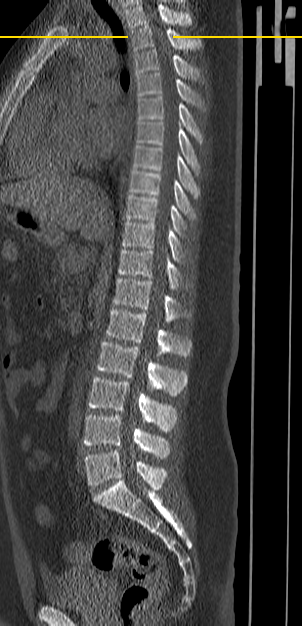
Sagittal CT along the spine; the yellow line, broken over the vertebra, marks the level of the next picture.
Level: T2.
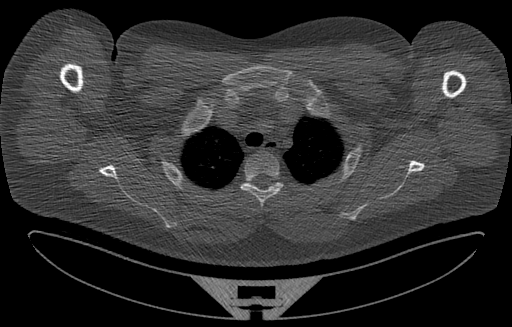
Transverse CT slice, bone window.
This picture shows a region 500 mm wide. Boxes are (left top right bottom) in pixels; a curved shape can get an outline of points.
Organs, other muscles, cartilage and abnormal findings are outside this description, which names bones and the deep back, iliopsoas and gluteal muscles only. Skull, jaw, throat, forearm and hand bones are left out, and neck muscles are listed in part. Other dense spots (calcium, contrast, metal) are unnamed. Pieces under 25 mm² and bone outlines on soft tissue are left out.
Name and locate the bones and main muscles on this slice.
Labeled structures:
T2: (244 152 279 180) and (240 182 282 204)
Left rib 1: (306 81 331 115)
Left rib 2: (341 147 360 178)
Right rib 1: (181 99 211 135)
Right rib 2: (161 159 182 187)
Sternum: (223 64 290 91)
Left clavicle: (274 85 290 101)
Right clavicle: (223 88 239 104)
Left humerus: (441 69 466 98)
Right humerus: (59 61 83 93)
Left scapula: outline 411,160 422,162 423,169 409,174 396,192 378,199 392,192 403,181 and (342 203 368 219)
Right scapula: outline 110,164 116,170 120,185 132,198 156,209 167,220 176,223 170,227 166,226 161,217 152,209 129,198 114,178 99,172 101,167
Left paraspinal muscles: (268 192 300 220)
Right paraspinal muscles: (224 193 257 223)